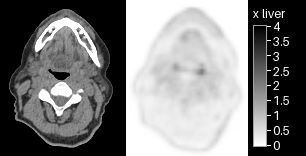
18F-FDG PET/CT, transverse slice; CT on the left, PET in inverted gray scale on the right.
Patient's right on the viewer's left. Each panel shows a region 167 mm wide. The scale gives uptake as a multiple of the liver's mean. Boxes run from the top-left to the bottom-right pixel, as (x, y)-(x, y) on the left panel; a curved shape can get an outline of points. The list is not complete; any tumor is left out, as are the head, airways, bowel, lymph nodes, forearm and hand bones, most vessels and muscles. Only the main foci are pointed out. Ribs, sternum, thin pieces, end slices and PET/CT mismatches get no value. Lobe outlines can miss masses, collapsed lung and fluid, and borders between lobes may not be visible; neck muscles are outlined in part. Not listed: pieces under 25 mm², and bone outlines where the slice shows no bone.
Level of the middle cervical spine.
Cervical vertebrae (parts of two levels) (52, 82)-(70, 95) and (78, 89)-(82, 92) and (39, 89)-(48, 97) and outline (76, 94) (80, 96) (80, 99) (64, 108) (60, 115) (57, 114) (55, 108) (48, 101) (40, 98) (42, 95) (48, 95) (58, 107) (61, 107): about 0.7 x liver.
Focal uptake at the level of the middle of the neck, left of the midline, in front of the spine, at (71, 68)-(78, 74): up to 1.9 x liver.